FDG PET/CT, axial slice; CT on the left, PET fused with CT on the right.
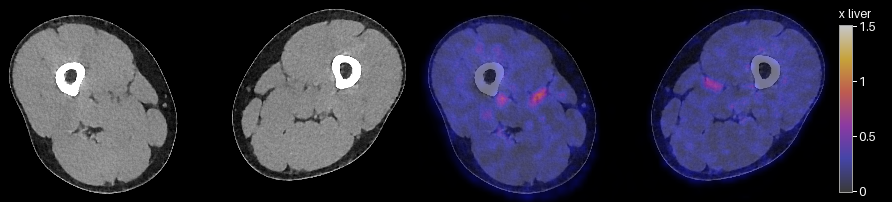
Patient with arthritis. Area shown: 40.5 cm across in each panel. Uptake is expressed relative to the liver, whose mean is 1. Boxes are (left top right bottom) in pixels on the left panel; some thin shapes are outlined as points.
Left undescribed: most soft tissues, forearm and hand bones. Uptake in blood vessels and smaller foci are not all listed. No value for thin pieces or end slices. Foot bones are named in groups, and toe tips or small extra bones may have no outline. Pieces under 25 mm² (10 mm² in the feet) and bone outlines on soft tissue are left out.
Thighs.
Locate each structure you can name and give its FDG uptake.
| Structure | Location | Uptake |
|---|---|---|
| left femur | (332 53 362 88) | mean uptake 0.1 times the liver's |
| right femur | (54 61 85 95) | mean uptake 0.1 times the liver's |